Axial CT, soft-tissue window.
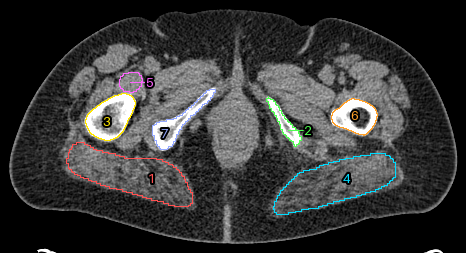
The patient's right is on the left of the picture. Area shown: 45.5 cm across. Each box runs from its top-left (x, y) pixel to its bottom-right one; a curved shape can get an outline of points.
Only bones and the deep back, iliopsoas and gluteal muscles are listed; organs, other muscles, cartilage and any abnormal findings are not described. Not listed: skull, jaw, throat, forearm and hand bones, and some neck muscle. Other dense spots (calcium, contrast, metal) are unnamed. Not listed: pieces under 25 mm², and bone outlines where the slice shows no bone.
The slice passes through the pelvis.
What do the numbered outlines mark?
1: right gluteus maximus
2: left ischiopubic ramus and ischium
3: right femur
4: left gluteus maximus
5: right iliopsoas muscle
6: left femur
7: right ischiopubic ramus and ischium